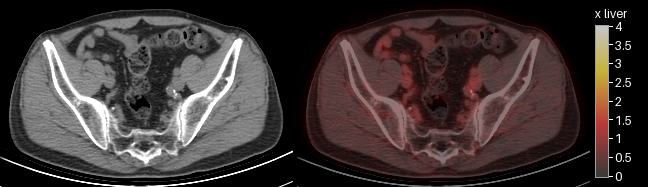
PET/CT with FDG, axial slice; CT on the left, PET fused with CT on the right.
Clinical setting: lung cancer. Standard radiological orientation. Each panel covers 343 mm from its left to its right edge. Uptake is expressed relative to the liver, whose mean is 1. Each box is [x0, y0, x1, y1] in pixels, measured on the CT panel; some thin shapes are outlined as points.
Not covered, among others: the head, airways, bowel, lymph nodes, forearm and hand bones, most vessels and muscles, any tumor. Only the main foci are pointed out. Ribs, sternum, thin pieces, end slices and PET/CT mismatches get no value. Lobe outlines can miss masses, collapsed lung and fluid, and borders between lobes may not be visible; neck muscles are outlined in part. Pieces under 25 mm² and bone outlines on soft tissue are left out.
Pelvic level.
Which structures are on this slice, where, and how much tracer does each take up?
Outlined structures:
Left iliac artery: [173, 68, 178, 74]
Right iliac artery: [105, 66, 111, 73]
Left iliac vein: [172, 75, 183, 90]
Right iliac vein: [104, 75, 114, 88]
Left paraspinal muscles: [156, 156, 169, 165]
Right paraspinal muscles: [117, 154, 138, 166]
Left gluteus maximus: outline 258,111 262,116 261,125 251,137 192,162 184,164 180,161 180,156 187,149 207,135; about 0.2 x liver
Right gluteus maximus: outline 26,114 97,147 110,157 111,165 102,166 39,142 25,126; about 0.3 x liver
Left gluteus medius: [207, 57, 263, 128]; about 0.3 x liver
Right gluteus medius: [22, 61, 80, 131]; about 0.3 x liver
Left gluteus minimus: outline 242,49 247,49 252,58 237,87 217,105 217,101 233,80; about 0.2 x liver
Right gluteus minimus: outline 41,53 45,57 50,77 67,107 52,94 41,78 38,65
Left iliopsoas muscle: [180, 40, 231, 91]; about 0.3 x liver
Right iliopsoas muscle: [59, 49, 103, 94]; about 0.3 x liver
Left iliac bone: outline 237,39 241,43 230,86 212,106 193,138 183,145 183,103 212,82; about 0.3 x liver
Right iliac bone: outline 46,40 52,43 73,87 101,105 106,131 106,145 103,148 91,139 74,111 57,91 43,44; about 0.4 x liver
Sacrum: [103, 106, 180, 162]; about 0.2 x liver